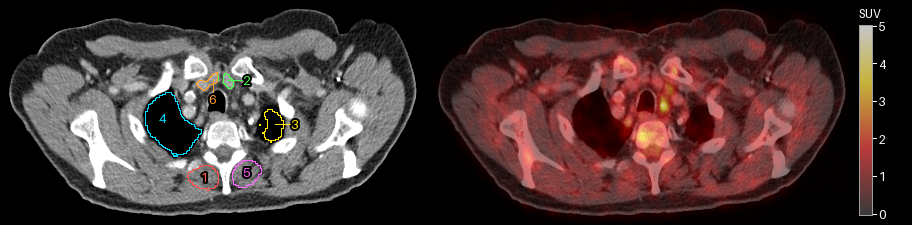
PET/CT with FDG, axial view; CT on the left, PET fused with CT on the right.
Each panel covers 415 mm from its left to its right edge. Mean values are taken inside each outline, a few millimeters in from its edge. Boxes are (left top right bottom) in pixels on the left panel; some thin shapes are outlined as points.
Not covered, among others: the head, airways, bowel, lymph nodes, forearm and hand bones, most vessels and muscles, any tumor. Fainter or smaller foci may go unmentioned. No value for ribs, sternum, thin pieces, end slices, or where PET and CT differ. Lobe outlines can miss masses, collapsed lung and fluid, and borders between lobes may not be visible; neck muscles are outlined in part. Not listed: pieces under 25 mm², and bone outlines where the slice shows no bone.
The slice passes through the thoracic inlet.
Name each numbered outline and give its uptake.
1: right deep back muscles, SUVmean 1.2
2: left thyroid lobe
3: left upper lobe
4: right upper lobe, SUVmean 0.6
5: left deep back muscles, SUVmean 1.1
6: right thyroid lobe
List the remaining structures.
Left clavicle: (233 58 263 83); SUVmean 1.7
Right clavicle: (183 56 206 77); SUVmean 1.9
Left humerus: (345 98 367 121)
Left scapula: outline 342,107 362,123 362,128 345,143 359,168 357,173 347,177 343,176 344,159 338,147 326,151 316,149 331,134 336,112; SUVmean 1.0
Right scapula: outline 84,110 95,112 103,139 110,150 128,165 106,161 101,169 103,187 93,183 88,142 71,129 73,118; SUVmean 1.4
Vertebrae (parts of two levels): (207 121 240 147) and outline 239,151 244,151 246,154 232,166 229,172 227,177 229,193 222,193 224,183 221,171 217,165 208,162 205,155 215,158 218,163 227,163 232,159 233,154 and (205 152 215 157) and (188 161 198 170); SUVmean 2.5
Right ribs: (148 63 173 97) and (130 117 144 142) and (174 161 185 167)
Left ribs: (279 101 292 117) and (241 128 248 138) and (273 138 295 151)
There is a focus of increased uptake in the lower neck or upper chest, near the midline (peak SUV 4.3 in this picture), at (231 100 238 110).